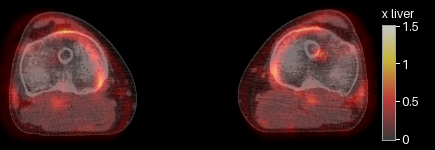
FDG PET/CT, axial slice; fused image.
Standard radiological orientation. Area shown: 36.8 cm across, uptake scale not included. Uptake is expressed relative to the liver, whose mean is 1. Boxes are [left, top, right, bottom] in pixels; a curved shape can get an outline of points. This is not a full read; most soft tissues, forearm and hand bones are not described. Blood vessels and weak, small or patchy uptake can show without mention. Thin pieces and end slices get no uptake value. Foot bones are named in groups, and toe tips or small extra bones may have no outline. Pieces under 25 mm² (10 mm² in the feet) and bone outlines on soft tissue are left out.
Knee region.
Anatomy and uptake:
Left tibia: [270, 28, 358, 95]; mean uptake 0.2 times the liver's
Right tibia: [19, 31, 107, 96]; mean uptake 0.2 times the liver's